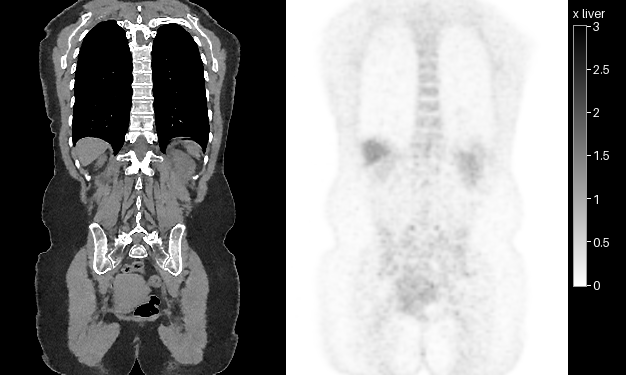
18F-FDG PET/CT, coronal view; left: CT; right: PET, darker meaning more uptake.
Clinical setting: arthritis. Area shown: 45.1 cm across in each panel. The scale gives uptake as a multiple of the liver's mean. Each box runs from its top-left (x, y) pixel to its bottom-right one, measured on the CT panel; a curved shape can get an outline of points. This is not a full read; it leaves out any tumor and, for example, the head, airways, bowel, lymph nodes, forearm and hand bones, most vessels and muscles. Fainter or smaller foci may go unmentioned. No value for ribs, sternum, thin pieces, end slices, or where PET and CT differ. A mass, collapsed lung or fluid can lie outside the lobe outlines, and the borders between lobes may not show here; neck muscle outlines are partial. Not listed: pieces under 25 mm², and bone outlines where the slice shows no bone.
The plane lies in the back part of the trunk.
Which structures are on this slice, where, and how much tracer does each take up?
Left kidney at (178, 157) to (195, 175) and (172, 151) to (175, 154). Right kidney: (94, 155) to (105, 168). Liver, (74, 136) to (108, 164), mean uptake on this slice 0.9 times the whole liver's mean. Left lower lobe (151, 30) to (208, 150): mean uptake 0.1 times the liver's. Right lower lobe (71, 46) to (131, 151): mean uptake 0.1 times the liver's. Left upper lobe at (157, 22) to (184, 29). Right upper lobe, (76, 19) to (128, 66), mean uptake 0.1 times the liver's. Spleen: (183, 139) to (202, 156). Left deep back muscles (142, 165) to (178, 230) and (141, 6) to (156, 23): mean uptake 0.2 times the liver's. Right deep back muscles, (96, 170) to (136, 234) and (120, 6) to (136, 24), mean uptake 0.2 times the liver's. Left gluteus maximus, (160, 250) to (206, 363), mean uptake 0.2 times the liver's. Right gluteus maximus, (68, 247) to (116, 363), mean uptake 0.2 times the liver's. The left gluteus medius is at (181, 235) to (190, 264), mean uptake 0.2 times the liver's. The right gluteus medius is at (85, 235) to (93, 259), mean uptake 0.2 times the liver's. Left ilium (164, 224) to (185, 274): mean uptake 0.4 times the liver's. The right ilium is at (89, 221) to (111, 273), mean uptake 0.4 times the liver's. Sacrum, (143, 236) to (168, 266) and (107, 236) to (130, 266) and (129, 244) to (147, 256), mean uptake 0.4 times the liver's. Left scapula: outline (188, 14) (196, 17) (197, 25) (203, 31) (203, 33) (207, 35) (211, 44) (212, 54) (217, 60) (217, 69) (216, 70) (213, 69) (213, 57) (211, 53) (209, 41) (206, 38) (206, 36) (196, 28) (193, 24) (193, 22) (190, 20). The right scapula is at outline (89, 11) (88, 18) (70, 36) (69, 48) (65, 55) (65, 65) (61, 66) (60, 57) (68, 48) (68, 39) (71, 32) (80, 23) (82, 15). The vertebrae (parts of 16 levels) are at (137, 5) to (140, 9) and (136, 15) to (141, 21) and (124, 19) to (155, 30) and (131, 30) to (137, 45) and (143, 30) to (149, 38) and (132, 45) to (149, 59) and (132, 60) to (150, 70) and (131, 71) to (151, 84) and (131, 86) to (152, 96) and (131, 100) to (153, 111) and (129, 114) to (152, 129) and (129, 131) to (152, 141) and (117, 150) to (161, 173) and (124, 166) to (128, 174) and (148, 167) to (153, 175) and (134, 176) to (141, 188) and (136, 196) to (140, 206) and (136, 211) to (140, 221) and outline (137, 224) (139, 224) (143, 229) (148, 232) (154, 231) (153, 235) (148, 235) (142, 230) (134, 230) (131, 231) (128, 235) (121, 235) (122, 232) (130, 231), mean uptake 0.5 times the liver's. Right ribs at (116, 21) to (123, 26) and (79, 29) to (88, 39) and (126, 31) to (129, 38) and (129, 42) to (131, 50) and (73, 47) to (78, 58) and (71, 64) to (75, 73) and (70, 80) to (73, 88) and (71, 96) to (73, 106) and (69, 115) to (72, 125) and (125, 134) to (127, 139) and (69, 137) to (72, 144) and (76, 160) to (78, 166) and (85, 174) to (89, 179). Left ribs at (156, 17) to (190, 28) and (150, 31) to (155, 36) and (194, 36) to (199, 45) and (148, 44) to (151, 50) and (200, 54) to (205, 63) and (203, 70) to (207, 80) and (205, 89) to (208, 100) and (208, 110) to (211, 119) and (208, 132) to (211, 141) and (154, 134) to (156, 140) and (204, 156) to (207, 163) and (192, 175) to (197, 178).